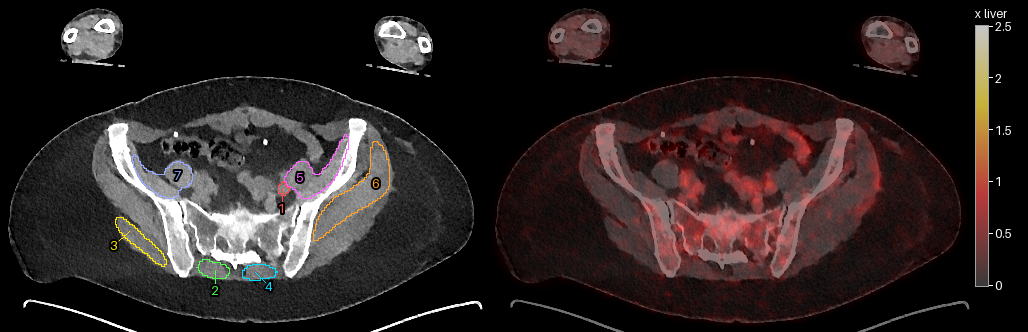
PET/CT with FDG, axial view; left: CT; right: fused PET/CT.
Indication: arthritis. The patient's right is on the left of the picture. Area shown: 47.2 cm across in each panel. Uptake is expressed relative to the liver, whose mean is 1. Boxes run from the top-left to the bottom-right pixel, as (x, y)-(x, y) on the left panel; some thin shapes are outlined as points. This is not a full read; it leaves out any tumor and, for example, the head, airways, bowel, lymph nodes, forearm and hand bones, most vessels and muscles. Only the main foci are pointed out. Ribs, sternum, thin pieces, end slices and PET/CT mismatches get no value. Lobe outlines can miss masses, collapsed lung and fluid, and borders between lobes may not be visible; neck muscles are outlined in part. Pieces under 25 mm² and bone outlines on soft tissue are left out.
The slice passes through the pelvis.
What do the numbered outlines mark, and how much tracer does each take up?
1: left iliac vein
2: right deep back muscles, mean uptake 0.2 times the liver's
3: right gluteus maximus, mean uptake 0.1 times the liver's
4: left deep back muscles, mean uptake 0.2 times the liver's
5: left iliopsoas, mean uptake 0.1 times the liver's
6: left gluteus medius, mean uptake 0.2 times the liver's
7: right iliopsoas, mean uptake 0.1 times the liver's
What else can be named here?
Left iliac artery: (281, 171)-(286, 180)
Right iliac artery: (193, 173)-(200, 181)
Right iliac vein: (193, 181)-(206, 192)
Left gluteus maximus: outline (369, 213) (374, 213) (372, 223) (357, 240) (315, 269) (307, 267) (319, 244); mean uptake 0.2 times the liver's
Right gluteus medius: outline (98, 164) (108, 168) (157, 214) (163, 228) (161, 243) (153, 240) (105, 195) (96, 180); mean uptake 0.2 times the liver's
Left gluteus minimus: outline (364, 142) (368, 145) (365, 170) (351, 187) (339, 192) (352, 176) (358, 161) (359, 148)
Left ilium: outline (351, 118) (365, 121) (356, 150) (355, 169) (344, 185) (322, 201) (313, 218) (307, 257) (290, 277) (286, 275) (283, 264) (290, 251) (300, 209) (303, 204) (318, 198) (339, 174) (351, 134); mean uptake 0.4 times the liver's
Right ilium: outline (114, 123) (127, 124) (127, 152) (141, 183) (159, 198) (176, 201) (180, 207) (187, 249) (192, 256) (192, 266) (186, 277) (174, 271) (168, 257) (164, 221) (153, 199) (131, 185) (114, 163) (108, 140) (108, 126); mean uptake 0.4 times the liver's
Sacrum: (181, 201)-(296, 268); mean uptake 0.5 times the liver's